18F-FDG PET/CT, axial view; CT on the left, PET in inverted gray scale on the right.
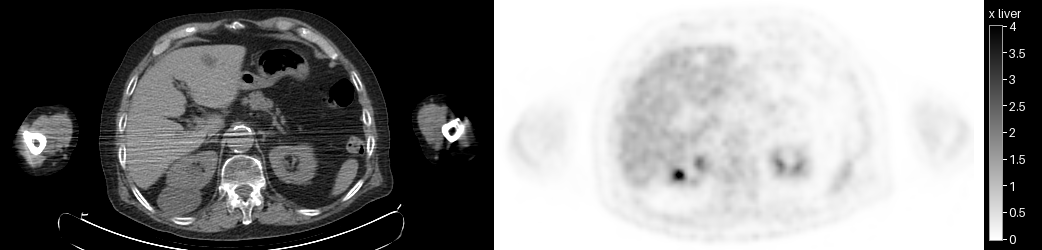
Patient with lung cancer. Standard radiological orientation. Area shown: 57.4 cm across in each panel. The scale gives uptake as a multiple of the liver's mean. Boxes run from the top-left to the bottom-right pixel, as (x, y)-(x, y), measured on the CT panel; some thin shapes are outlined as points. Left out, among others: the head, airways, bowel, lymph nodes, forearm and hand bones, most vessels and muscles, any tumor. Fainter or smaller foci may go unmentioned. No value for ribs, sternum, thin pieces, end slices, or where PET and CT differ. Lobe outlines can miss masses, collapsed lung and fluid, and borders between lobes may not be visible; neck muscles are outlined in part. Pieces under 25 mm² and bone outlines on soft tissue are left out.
The slice passes through the abdomen.
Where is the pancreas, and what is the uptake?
Outline (257, 90) (273, 102) (271, 112) (278, 108) (279, 115) (284, 118) (283, 124) (279, 115) (276, 115) (275, 119) (268, 112) (252, 109) (248, 103) (242, 102) (243, 98); mean uptake 0.5 times the liver's.
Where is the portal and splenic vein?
At (194, 117)-(205, 124) and (272, 118)-(281, 129).
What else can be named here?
Right adrenal gland: (206, 138)-(216, 142)
Left ribs: (352, 72)-(361, 90) and (363, 110)-(370, 124) and (367, 137)-(374, 154) and (344, 180)-(362, 200) and (298, 210)-(319, 215)
Right kidney: (166, 151)-(216, 190); mean uptake 1.5 times the liver's
Aorta: (228, 125)-(252, 151); mean uptake 0.7 times the liver's
Left humerus: (442, 118)-(463, 141); mean uptake 0.2 times the liver's
Left kidney: (269, 144)-(316, 183); mean uptake 1.1 times the liver's
Vertebrae (parts of two levels): (222, 155)-(264, 211) and (233, 199)-(258, 224); mean uptake 0.8 times the liver's
Right ribs: (127, 77)-(136, 94) and (119, 114)-(125, 131) and (119, 146)-(124, 167) and (219, 187)-(223, 193) and (133, 188)-(151, 210) and (173, 218)-(192, 224)
Left deep back muscles: (254, 203)-(298, 223); mean uptake 0.4 times the liver's
Liver: (126, 44)-(245, 188); here 1.0 times the whole liver's mean
Stomach: (239, 48)-(309, 89); mean uptake 0.4 times the liver's
Spleen: (331, 158)-(357, 194); mean uptake 0.7 times the liver's
Left adrenal gland: (260, 131)-(274, 139)
Right deep back muscles: (197, 206)-(240, 229); mean uptake 0.4 times the liver's
Inferior vena cava: (207, 125)-(220, 135)
Right humerus: (23, 131)-(46, 154); mean uptake 0.3 times the liver's
Increased uptake in or close to the right kidney lies at (178, 169)-(190, 180) and (203, 160)-(207, 165); brightest of these: peak above 4 times the liver's mean, the top of the scale.